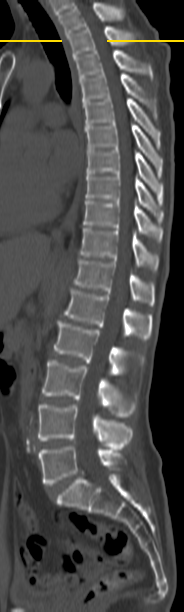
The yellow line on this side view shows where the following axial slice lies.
The slice is at T3.
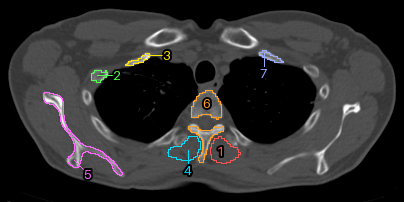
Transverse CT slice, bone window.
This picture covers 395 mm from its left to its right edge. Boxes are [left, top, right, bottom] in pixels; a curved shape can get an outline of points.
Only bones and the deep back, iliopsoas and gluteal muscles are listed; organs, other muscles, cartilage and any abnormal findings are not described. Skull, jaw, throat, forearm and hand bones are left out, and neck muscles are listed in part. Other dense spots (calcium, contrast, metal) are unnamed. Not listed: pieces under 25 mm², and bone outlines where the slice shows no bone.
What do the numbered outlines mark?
1: left deep back muscles
2: right 2nd rib
3: right 1st rib
4: right deep back muscles
5: right scapula
6: T3 vertebra
7: left 1st rib
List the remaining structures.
Part of T4: [174, 133, 186, 145] and [227, 135, 237, 145]
Left 2nd rib: [304, 66, 318, 77]
Left 3rd rib: [319, 84, 327, 99]
Left 4th rib: [304, 110, 318, 132] and [230, 127, 250, 144]
Right 3rd rib: [82, 90, 90, 105]
Right 4th rib: [148, 128, 178, 146] and [91, 116, 116, 142]
Left clavicle: [222, 28, 259, 48]
Right clavicle: [143, 28, 184, 47]
Left scapula: outline 356,102 360,109 345,117 340,134 325,152 328,166 325,172 317,173 316,160 311,155 297,157 270,171 287,157 324,147 339,129 343,105